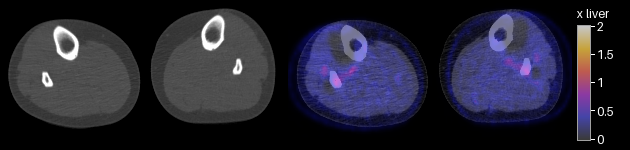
18F-FDG PET/CT, axial view (bone window); left: CT; right: fused PET/CT.
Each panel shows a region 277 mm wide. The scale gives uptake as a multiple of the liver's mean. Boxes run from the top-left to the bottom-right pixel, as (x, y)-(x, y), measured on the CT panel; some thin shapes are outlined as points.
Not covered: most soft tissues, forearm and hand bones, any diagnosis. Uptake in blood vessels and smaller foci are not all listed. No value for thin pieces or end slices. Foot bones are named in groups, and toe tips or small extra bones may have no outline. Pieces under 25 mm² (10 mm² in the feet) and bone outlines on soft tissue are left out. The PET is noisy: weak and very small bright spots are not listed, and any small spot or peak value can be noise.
The slice passes through the lower legs.
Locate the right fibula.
At (41, 71)-(52, 88).
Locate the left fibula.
At (232, 58)-(242, 75).
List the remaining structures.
Left tibia: (200, 14)-(225, 51); about 0.2 x liver
Right tibia: (52, 25)-(78, 61); about 0.2 x liver